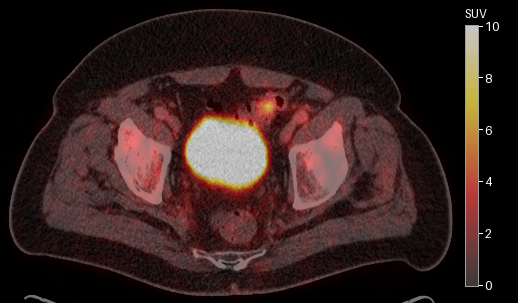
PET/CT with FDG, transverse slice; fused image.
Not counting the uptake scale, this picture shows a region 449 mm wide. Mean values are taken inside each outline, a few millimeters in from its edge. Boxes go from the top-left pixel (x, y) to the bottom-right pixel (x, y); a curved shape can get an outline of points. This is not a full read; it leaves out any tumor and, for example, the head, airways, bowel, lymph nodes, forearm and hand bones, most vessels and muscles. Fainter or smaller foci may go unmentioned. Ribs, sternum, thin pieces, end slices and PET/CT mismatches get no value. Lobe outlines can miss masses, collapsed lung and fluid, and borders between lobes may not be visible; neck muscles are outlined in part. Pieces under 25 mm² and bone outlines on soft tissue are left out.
Pelvis.
Structures:
Bladder: (185, 119) to (266, 184); peak above the display maximum of SUV 10
Left external iliac artery: (293, 111) to (308, 123)
Right external iliac artery: (155, 107) to (168, 118)
Left external iliac vein: (279, 122) to (294, 141)
Right external iliac vein: (167, 114) to (180, 130)
Left gluteus maximus: outline (404, 197) (411, 202) (412, 218) (408, 229) (403, 232) (333, 244) (282, 267) (266, 263) (273, 248) (307, 228) (371, 213) (397, 204); mean SUV 0.8
Right gluteus maximus: outline (52, 194) (81, 207) (126, 217) (152, 228) (182, 247) (192, 258) (191, 266) (175, 266) (154, 253) (123, 241) (56, 226) (46, 212); mean SUV 0.8
Left gluteus medius: (355, 136) to (395, 209); mean SUV 1.2
Right gluteus medius: (55, 133) to (103, 203); mean SUV 0.8
Left gluteus minimus: (340, 130) to (372, 196); mean SUV 0.8
Right gluteus minimus: (89, 125) to (129, 193); mean SUV 0.8
Left iliopsoas muscle: (296, 101) to (357, 140); mean SUV 1.2
Right iliopsoas muscle: (107, 101) to (168, 143); mean SUV 1.3
Left iliac bone and acetabulum: (289, 122) to (346, 209); mean SUV 1.6
Right iliac bone and acetabulum: (115, 119) to (169, 203); mean SUV 2.3
Sacrum: (193, 248) to (265, 269); mean SUV 0.6
There is increased uptake outside the named organs at (261, 101) to (273, 112) (SUV up to 7.0 here).